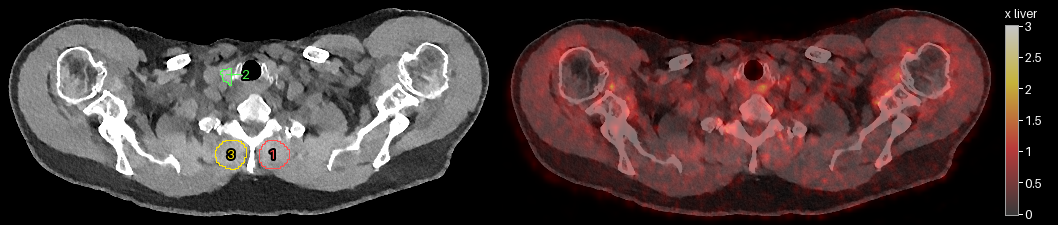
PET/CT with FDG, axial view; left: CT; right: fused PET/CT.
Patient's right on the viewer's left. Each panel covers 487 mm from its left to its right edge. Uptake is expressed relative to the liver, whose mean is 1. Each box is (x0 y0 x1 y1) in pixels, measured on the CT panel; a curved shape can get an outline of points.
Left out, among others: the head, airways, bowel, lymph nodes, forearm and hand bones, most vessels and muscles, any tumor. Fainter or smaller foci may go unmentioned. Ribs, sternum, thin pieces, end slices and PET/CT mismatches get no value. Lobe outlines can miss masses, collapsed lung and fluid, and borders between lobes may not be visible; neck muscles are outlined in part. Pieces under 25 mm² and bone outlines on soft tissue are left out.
The slice passes through the thoracic inlet.
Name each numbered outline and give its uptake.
1: left deep back muscles, mean uptake 0.5 times the liver's
2: right thyroid lobe
3: right deep back muscles, mean uptake 0.4 times the liver's
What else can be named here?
Left thyroid lobe: (271 66 278 81)
Left clavicle: (300 45 327 61); mean uptake 0.3 times the liver's
Right clavicle: (168 52 192 70)
Left humerus: (398 42 448 99); mean uptake 0.3 times the liver's
Right humerus: (56 46 106 104); mean uptake 0.3 times the liver's
Left scapula: outline 398,80 420,98 420,104 405,109 407,127 391,138 388,159 379,167 372,167 388,130 383,125 365,137 359,150 338,154 329,168 335,152 356,145 362,132 380,116 378,100; mean uptake 0.5 times the liver's
Right scapula: outline 103,88 118,97 126,108 122,122 135,147 162,163 173,158 178,170 170,165 153,164 135,154 129,155 135,172 133,176 117,170 119,155 110,141 100,134 102,120 96,114 82,111 83,103 89,102; mean uptake 0.5 times the liver's
Vertebrae (parts of two levels): (237 95 270 117) and outline 239,115 245,118 239,122 239,127 249,138 262,133 265,123 260,118 263,117 268,117 290,134 288,139 266,137 260,142 255,149 255,168 251,173 246,171 248,145 236,137 220,134 220,128 238,120; mean uptake 0.7 times the liver's
Right rib: (199 117 219 131)
Left rib: (290 121 304 135)